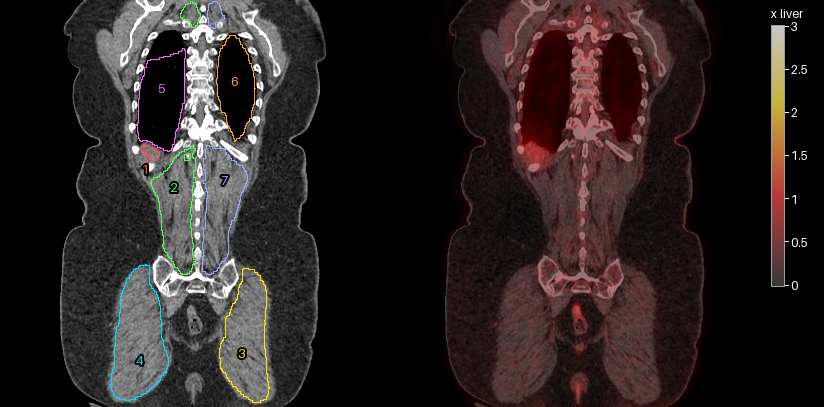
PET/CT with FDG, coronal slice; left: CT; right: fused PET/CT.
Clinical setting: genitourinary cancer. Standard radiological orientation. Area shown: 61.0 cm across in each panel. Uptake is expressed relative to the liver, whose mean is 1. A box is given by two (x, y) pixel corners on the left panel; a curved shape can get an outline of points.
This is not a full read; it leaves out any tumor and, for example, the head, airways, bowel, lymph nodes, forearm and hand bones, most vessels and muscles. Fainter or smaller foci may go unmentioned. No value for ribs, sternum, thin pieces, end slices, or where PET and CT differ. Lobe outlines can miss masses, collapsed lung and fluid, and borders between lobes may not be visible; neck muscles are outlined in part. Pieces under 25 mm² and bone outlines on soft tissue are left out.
The plane lies in the back part of the trunk.
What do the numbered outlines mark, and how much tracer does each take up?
1: liver
2: right paraspinal muscles, about 0.2 x liver
3: left gluteus maximus, about 0.2 x liver
4: right gluteus maximus, about 0.2 x liver
5: lower lobe of the right lung, about 0.3 x liver
6: lower lobe of the left lung, about 0.3 x liver
7: left paraspinal muscles, about 0.3 x liver
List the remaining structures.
Upper lobe of the right lung: (148, 32)-(182, 59); about 0.3 x liver
Left iliac bone: (219, 259)-(237, 295); about 0.4 x liver
Right iliac bone: (153, 256)-(175, 292); about 0.4 x liver
Sacrum: outline (196, 265) (199, 266) (198, 271) (203, 278) (208, 278) (209, 280) (213, 278) (217, 283) (225, 285) (225, 298) (217, 298) (211, 295) (213, 288) (209, 280) (201, 283) (204, 285) (206, 292) (188, 292) (186, 288) (190, 281) (183, 280) (178, 285) (176, 295) (167, 296) (164, 293) (167, 289) (165, 285) (170, 282) (174, 272) (183, 277) (189, 277) (196, 271); about 0.4 x liver
Left scapula: outline (249, 12) (256, 12) (254, 24) (264, 32) (271, 45) (272, 58) (279, 67) (277, 75) (274, 75) (273, 72) (273, 60) (269, 55) (267, 41) (244, 18) (244, 15)
Right scapula: outline (136, 0) (146, 0) (150, 6) (157, 6) (158, 4) (160, 4) (162, 2) (162, 0) (162, 6) (160, 9) (160, 11) (151, 11) (149, 12) (148, 14) (145, 16) (145, 17) (144, 17) (140, 20) (140, 21) (138, 23) (138, 24) (136, 26) (136, 27) (131, 34) (131, 46) (129, 48) (128, 50) (128, 52) (127, 53) (127, 60) (124, 64) (124, 65) (121, 65) (120, 63) (120, 56) (122, 53) (125, 53) (126, 52) (126, 50) (127, 50) (129, 47) (129, 45) (130, 44) (130, 37) (131, 36) (131, 32) (132, 31) (132, 28) (135, 24) (135, 22) (136, 22) (137, 20) (139, 18) (140, 18) (142, 15) (144, 14) (144, 9) (143, 7) (139, 5) (139, 4); about 0.3 x liver
Vertebrae (parts of 17 levels): (201, 6)-(205, 11) and (200, 16)-(206, 22) and (183, 20)-(189, 27) and (217, 22)-(221, 27) and (192, 25)-(211, 33) and (190, 34)-(199, 41) and (206, 34)-(214, 41) and (190, 50)-(207, 62) and (190, 63)-(208, 75) and (189, 78)-(209, 90) and (190, 91)-(208, 103) and (191, 105)-(195, 113) and (205, 105)-(208, 115) and (185, 116)-(218, 140) and (183, 141)-(190, 147) and (210, 141)-(217, 145) and (197, 143)-(201, 157) and (197, 164)-(201, 176) and (194, 182)-(202, 197) and (196, 199)-(200, 210) and (196, 218)-(199, 224) and (194, 233)-(199, 238) and (194, 247)-(200, 258); about 0.5 x liver
Right ribs: (164, 20)-(179, 24) and (148, 32)-(157, 40) and (183, 34)-(189, 39) and (188, 47)-(192, 53) and (142, 48)-(148, 56) and (187, 60)-(189, 66) and (136, 64)-(143, 72) and (186, 73)-(189, 78) and (134, 82)-(139, 91) and (132, 101)-(137, 110) and (185, 101)-(189, 109) and (181, 117)-(187, 126) and (130, 123)-(134, 131) and (173, 141)-(183, 150) and (132, 145)-(138, 153) and (144, 164)-(153, 170)
Left ribs: (238, 32)-(251, 39) and (215, 35)-(225, 40) and (248, 47)-(256, 55) and (210, 48)-(215, 53) and (209, 60)-(213, 66) and (254, 64)-(260, 72) and (209, 73)-(212, 81) and (257, 81)-(263, 90) and (209, 86)-(213, 94) and (256, 98)-(260, 107) and (210, 101)-(217, 109) and (252, 117)-(259, 125) and (215, 120)-(227, 129) and (249, 135)-(255, 142) and outline (221, 141) (227, 143) (232, 148) (235, 148) (241, 154) (246, 155) (246, 159) (241, 160) (232, 154) (226, 148) (226, 146) (222, 144)